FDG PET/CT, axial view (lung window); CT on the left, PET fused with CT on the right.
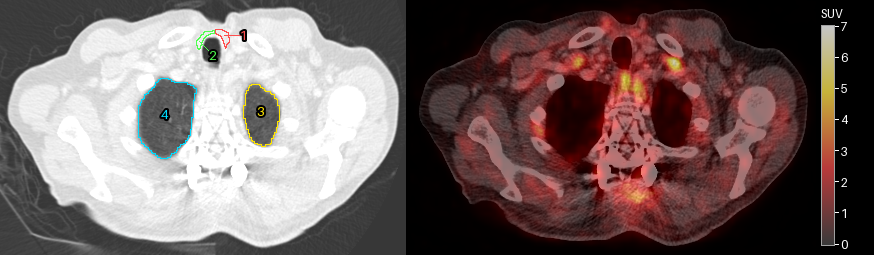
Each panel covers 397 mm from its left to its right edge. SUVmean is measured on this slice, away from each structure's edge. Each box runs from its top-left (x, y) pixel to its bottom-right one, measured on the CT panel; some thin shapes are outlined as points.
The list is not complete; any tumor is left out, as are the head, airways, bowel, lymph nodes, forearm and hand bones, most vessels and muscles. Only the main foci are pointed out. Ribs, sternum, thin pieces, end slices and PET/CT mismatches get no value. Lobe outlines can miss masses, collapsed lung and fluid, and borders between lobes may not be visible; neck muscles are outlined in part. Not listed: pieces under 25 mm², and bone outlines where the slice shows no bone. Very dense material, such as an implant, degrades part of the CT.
The slice passes through the thoracic inlet.
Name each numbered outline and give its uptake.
1: left thyroid lobe
2: right thyroid lobe
3: left upper lobe, SUVmean 0.8
4: right upper lobe, SUVmean 0.7
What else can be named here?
Left clavicle: (246, 34) to (272, 57); SUVmean 0.8
Right clavicle: (158, 27) to (195, 48); SUVmean 1.1
Left humerus: (327, 85) to (365, 128); SUVmean 0.8
Left scapula: outline (327, 120) (354, 128) (355, 134) (339, 145) (342, 160) (334, 189) (321, 198) (328, 158) (313, 157) (303, 140) (321, 131); SUVmean 0.9
Right scapula: outline (68, 116) (78, 120) (94, 152) (105, 163) (139, 177) (147, 184) (151, 196) (148, 198) (144, 190) (128, 177) (113, 172) (105, 175) (111, 199) (102, 200) (92, 195) (96, 183) (94, 177) (77, 149) (58, 134) (61, 122); SUVmean 0.8
Vertebrae (parts of three levels): (200, 91) to (231, 106) and (200, 108) to (233, 137) and (221, 137) to (231, 143); SUVmean 1.5
Right ribs: (138, 76) to (153, 90) and (121, 108) to (134, 124) and (121, 138) to (140, 153)
Left ribs: (274, 84) to (288, 97) and (283, 119) to (297, 130) and outline (239, 135) (256, 148) (284, 147) (287, 148) (287, 152) (279, 157) (259, 153) (250, 155) (241, 146)
A focus of increased uptake lies in the lower neck or upper chest, left of the midline, next to the left clavicle, at (257, 58) to (270, 69); peak SUV 6.4 in this picture. There is a focus of increased uptake in the lower neck or upper chest, near the midline, next to the spine (peak SUV 5.1 in this picture), at (212, 74) to (219, 89). Focal uptake in the lower neck or upper chest, near the midline, next to the spine, at (223, 82) to (230, 92): peak SUV 5.1 in this picture.